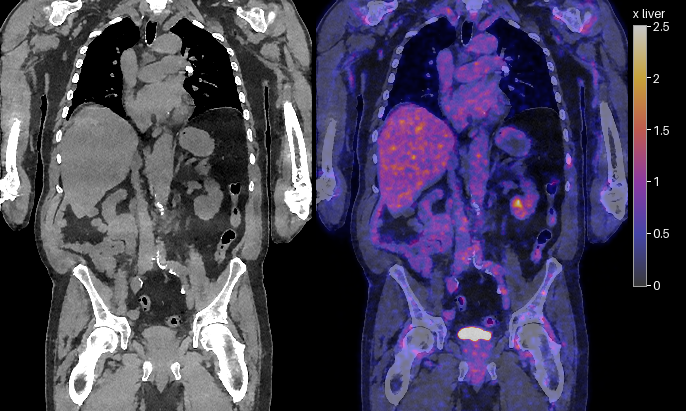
[18F]FDG PET/CT, coronal slice; CT on the left, PET fused with CT on the right.
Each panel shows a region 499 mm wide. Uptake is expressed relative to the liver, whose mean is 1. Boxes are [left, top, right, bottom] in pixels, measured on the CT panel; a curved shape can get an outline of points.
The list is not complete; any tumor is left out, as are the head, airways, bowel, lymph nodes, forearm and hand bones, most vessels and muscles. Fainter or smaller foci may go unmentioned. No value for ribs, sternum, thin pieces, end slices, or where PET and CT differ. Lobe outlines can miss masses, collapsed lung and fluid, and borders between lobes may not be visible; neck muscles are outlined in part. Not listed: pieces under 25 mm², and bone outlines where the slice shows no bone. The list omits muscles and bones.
The plane lies in the middle of the trunk.
| Structure | Location | Uptake |
|---|---|---|
| left adrenal gland | [175, 154, 183, 170] | - |
| right adrenal gland | [135, 151, 140, 161] | - |
| urinary bladder | [142, 326, 174, 341] | peak over 2.5 x liver, where the scale ends |
| left kidney | [194, 180, 223, 218] | mean uptake 1.2 times the liver's |
| liver | [61, 105, 137, 216] | mean uptake on this slice 1.0 times the whole liver's mean |
| left lower lobe | [192, 105, 215, 115] and [234, 105, 242, 110] | - |
| right lower lobe | [110, 106, 125, 115] | - |
| right middle lobe | [66, 77, 120, 116] | mean uptake 0.2 times the liver's |
| left upper lobe | [170, 17, 239, 105] | mean uptake 0.2 times the liver's |
| right upper lobe | [77, 16, 139, 80] | mean uptake 0.2 times the liver's |
| pancreas | [197, 165, 209, 173] | - |
| stomach | [180, 126, 213, 155] | mean uptake 0.5 times the liver's |
| myocardium | [173, 102, 189, 119] | - |
| left atrium | [139, 81, 179, 114] | mean uptake 0.8 times the liver's |
| right atrium | [124, 94, 146, 119] | mean uptake 0.8 times the liver's |
| aorta | [152, 134, 171, 204] and [154, 34, 181, 51] and [158, 241, 162, 246] | mean uptake 0.8 times the liver's |
| left iliac artery | [157, 251, 185, 276] | mean uptake 0.8 times the liver's |
| right iliac artery | [130, 276, 142, 291] and [141, 270, 144, 273] | mean uptake 0.8 times the liver's |
| right common iliac artery | [149, 255, 153, 260] | - |
| right external iliac artery | [127, 311, 131, 314] | - |
| left iliac vein | [185, 289, 193, 308] | - |
| left common iliac vein | [148, 266, 151, 269] | - |
| right common iliac vein | [138, 255, 147, 269] | mean uptake 0.7 times the liver's |
| right external iliac vein | [127, 310, 138, 319] | - |
| inferior vena cava | [131, 159, 153, 250] and [133, 115, 150, 130] | mean uptake 0.7 times the liver's |
| portal and splenic vein | [197, 159, 206, 165] | - |
| pulmonary artery | [138, 56, 179, 80] | mean uptake 0.8 times the liver's |
On PET there is increased uptake at [200, 200, 204, 205], in or next to the left kidney (peak over 2.5 x liver, where the scale ends).